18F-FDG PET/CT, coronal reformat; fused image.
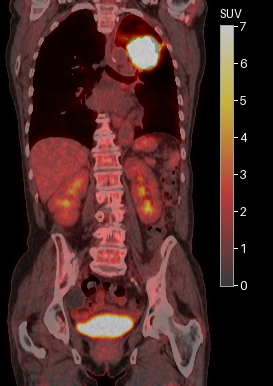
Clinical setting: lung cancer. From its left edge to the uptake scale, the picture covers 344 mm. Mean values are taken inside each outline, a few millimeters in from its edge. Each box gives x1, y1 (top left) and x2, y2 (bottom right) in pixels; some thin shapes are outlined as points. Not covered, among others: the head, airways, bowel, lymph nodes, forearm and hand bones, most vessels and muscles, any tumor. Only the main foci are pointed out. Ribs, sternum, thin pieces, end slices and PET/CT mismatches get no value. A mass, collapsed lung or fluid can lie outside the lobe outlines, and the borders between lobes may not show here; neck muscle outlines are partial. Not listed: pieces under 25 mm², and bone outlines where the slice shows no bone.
The plane lies in the middle of the trunk.
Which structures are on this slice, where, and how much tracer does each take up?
[{"structure": "right adrenal gland", "location": "x1=86 y1=161 x2=89 y2=166"}, {"structure": "urinary bladder", "location": "x1=76 y1=313 x2=132 y2=336", "uptake": "peak over SUV 7, where the scale ends"}, {"structure": "left kidney", "location": "x1=125 y1=157 x2=160 y2=222", "uptake": "SUVmean about 2.1"}, {"structure": "right kidney", "location": "x1=48 y1=169 x2=87 y2=226", "uptake": "SUVmean about 2.5"}, {"structure": "liver", "location": "x1=30 y1=137 x2=87 y2=201", "uptake": "SUVmean about 1.8"}, {"structure": "left lower lobe", "location": "x1=135 y1=97 x2=181 y2=140", "uptake": "SUVmean about 0.5"}, {"structure": "right lower lobe", "location": "x1=29 y1=82 x2=95 y2=147", "uptake": "SUVmean about 0.4"}, {"structure": "left upper lobe", "location": "x1=135 y1=49 x2=176 y2=104 and x1=118 y1=17 x2=160 y2=42 and x1=116 y1=39 x2=123 y2=46", "uptake": "SUVmean about 0.5"}, {"structure": "right upper lobe", "location": "x1=33 y1=9 x2=104 y2=93", "uptake": "SUVmean about 0.3"}, {"structure": "pancreas", "location": "x1=144 y1=157 x2=154 y2=166"}, {"structure": "spleen", "location": "x1=169 y1=150 x2=178 y2=164"}, {"structure": "stomach", "location": "x1=133 y1=137 x2=157 y2=151", "uptake": "SUVmean about 2.3"}, {"structure": "left atrium", "location": "x1=91 y1=88 x2=129 y2=111", "uptake": "SUVmean about 1.3"}, {"structure": "aorta", "location": "x1=118 y1=122 x2=132 y2=145 and x1=113 y1=49 x2=126 y2=63", "uptake": "SUVmean about 1.3"}, {"structure": "left iliac vein", "location": "x1=129 y1=264 x2=134 y2=273"}, {"structure": "pulmonary artery", "location": "x1=120 y1=66 x2=132 y2=76", "uptake": "SUVmean about 1.3"}, {"structure": "right gluteus maximus", "location": "x1=15 y1=277 x2=28 y2=319 and x1=29 y1=364 x2=35 y2=376", "uptake": "SUVmean about 0.5"}, {"structure": "left gluteus medius", "location": "x1=170 y1=245 x2=198 y2=316", "uptake": "SUVmean about 0.7"}, {"structure": "right gluteus medius", "location": "x1=24 y1=238 x2=54 y2=308", "uptake": "SUVmean about 0.7"}, {"structure": "left gluteus minimus", "location": "x1=165 y1=274 x2=181 y2=314", "uptake": "SUVmean about 0.8"}, {"structure": "right gluteus minimus", "location": "x1=43 y1=285 x2=52 y2=308"}, {"structure": "left psoas", "location": "x1=125 y1=187 x2=141 y2=254", "uptake": "SUVmean about 0.7"}, {"structure": "left iliopsoas", "location": "x1=141 y1=253 x2=160 y2=278", "uptake": "SUVmean about 1.0"}, {"structure": "right psoas", "location": "x1=83 y1=182 x2=92 y2=224", "uptake": "SUVmean about 0.9"}, {"structure": "left ilium and acetabulum", "location": "outline 168,236 173,236 176,240 169,253 164,272 165,299 172,309 172,314 158,316 154,319 150,318 148,323 150,326 152,324 157,333 156,336 150,336 149,334 144,336 142,331 144,317 149,306 147,281 158,274 161,269 161,262 163,261 161,247", "uptake": "SUVmean about 1.2"}, {"structure": "left inferior pubic (ischiopubic) ramus", "location": "x1=130 y1=349 x2=135 y2=363"}, {"structure": "right ilium and acetabulum", "location": "x1=43 y1=232 x2=73 y2=342", "uptake": "SUVmean about 1.1"}, {"structure": "right inferior pubic (ischiopubic) ramus and ischium", "location": "x1=72 y1=349 x2=80 y2=363"}, {"structure": "sacrum", "location": "x1=92 y1=268 x2=115 y2=276 and x1=74 y1=260 x2=77 y2=276 and x1=118 y1=272 x2=122 y2=274"}, {"structure": "left clavicle", "location": "x1=143 y1=0 x2=149 y2=3"}, {"structure": "right clavicle", "location": "x1=66 y1=0 x2=70 y2=1"}, {"structure": "left femur", "location": "x1=152 y1=313 x2=202 y2=378", "uptake": "SUVmean about 0.4"}, {"structure": "right femur", "location": "x1=19 y1=322 x2=44 y2=357"}, {"structure": "left humerus", "location": "x1=167 y1=0 x2=193 y2=10", "uptake": "SUVmean about 0.4"}, {"structure": "right humerus", "location": "x1=30 y1=0 x2=46 y2=3"}, {"structure": "left scapula", "location": "x1=167 y1=6 x2=187 y2=20 and x1=150 y1=0 x2=156 y2=3", "uptake": "SUVmean about 0.7"}, {"structure": "right scapula", "location": "x1=30 y1=0 x2=49 y2=20 and x1=15 y1=56 x2=19 y2=72 and x1=58 y1=0 x2=64 y2=3", "uptake": "SUVmean about 0.8"}, {"structure": "vertebrae (parts of 10 levels)", "location": "x1=96 y1=4 x2=115 y2=18 and x1=98 y1=19 x2=113 y2=31 and x1=95 y1=118 x2=110 y2=134 and x1=92 y1=135 x2=117 y2=151 and x1=93 y1=152 x2=120 y2=170 and x1=94 y1=171 x2=121 y2=188 and x1=96 y1=189 x2=122 y2=207 and x1=95 y1=208 x2=123 y2=226 and x1=94 y1=227 x2=124 y2=246 and x1=90 y1=247 x2=125 y2=269", "uptake": "SUVmean about 2.1"}, {"structure": "right ribs", "location": "x1=71 y1=2 x2=92 y2=12 and x1=94 y1=13 x2=95 y2=20 and x1=50 y1=22 x2=56 y2=31 and x1=39 y1=37 x2=42 y2=46 and x1=33 y1=52 x2=37 y2=59 and x1=29 y1=69 x2=33 y2=78 and x1=29 y1=88 x2=32 y2=96 and x1=29 y1=105 x2=31 y2=113 and x1=24 y1=122 x2=28 y2=134 and x1=26 y1=144 x2=28 y2=155 and x1=29 y1=169 x2=31 y2=179 and x1=35 y1=193 x2=37 y2=201"}, {"structure": "left ribs", "location": "x1=118 y1=7 x2=125 y2=12 and x1=129 y1=9 x2=142 y2=18 and x1=155 y1=28 x2=162 y2=35 and x1=166 y1=45 x2=171 y2=51 and x1=173 y1=60 x2=176 y2=68 and x1=175 y1=77 x2=178 y2=87 and x1=177 y1=96 x2=181 y2=104 and x1=178 y1=112 x2=182 y2=121 and x1=180 y1=127 x2=183 y2=138 and x1=182 y1=148 x2=184 y2=158 and x1=182 y1=174 x2=183 y2=181 and x1=178 y1=197 x2=179 y2=203"}]
Increased uptake in or close to the left kidney lies at x1=139 y1=187 x2=143 y2=194 and x1=144 y1=202 x2=151 y2=211; brightest of these: peak SUV 5.0 in this picture. Increased uptake in or close to the right kidney lies at x1=63 y1=200 x2=67 y2=205; peak SUV 4.5 in this picture.
Increased uptake in the left lung field, in or next to the left upper lobe covers x1=116 y1=34 x2=165 y2=70 (peak over SUV 7, where the scale ends).